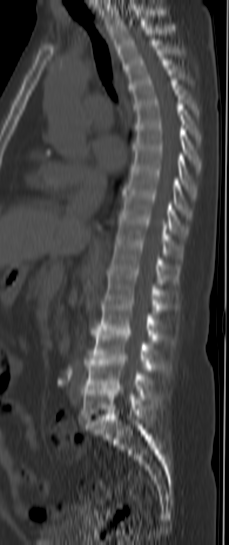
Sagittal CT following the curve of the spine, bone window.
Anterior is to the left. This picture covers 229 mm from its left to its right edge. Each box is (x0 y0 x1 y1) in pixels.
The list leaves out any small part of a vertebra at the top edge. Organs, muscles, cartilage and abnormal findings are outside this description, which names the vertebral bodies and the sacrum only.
The vertebral bodies shown are:
C7: (94 0 111 9) (cut by the top edge)
T1: (105 10 119 26)
T2: (112 28 131 45)
T3: (120 45 138 65)
T4: (128 65 149 84)
T5: (133 85 155 104)
T6: (136 105 160 124)
T7: (136 130 161 149)
T8: (134 150 161 169)
T9: (126 174 158 194)
T10: (122 195 150 219)
T11: (116 220 146 244)
T12: (112 248 140 269)
L1: (107 270 135 299)
L2: (100 300 131 329)
L3: (90 330 128 359)
L4: (87 360 122 389)
L5: (83 390 114 414)
Sacrum and coccyx: (86 410 170 529)